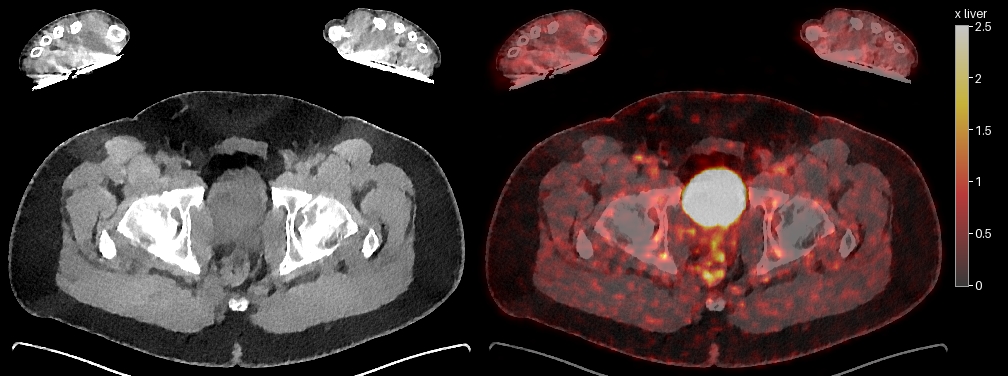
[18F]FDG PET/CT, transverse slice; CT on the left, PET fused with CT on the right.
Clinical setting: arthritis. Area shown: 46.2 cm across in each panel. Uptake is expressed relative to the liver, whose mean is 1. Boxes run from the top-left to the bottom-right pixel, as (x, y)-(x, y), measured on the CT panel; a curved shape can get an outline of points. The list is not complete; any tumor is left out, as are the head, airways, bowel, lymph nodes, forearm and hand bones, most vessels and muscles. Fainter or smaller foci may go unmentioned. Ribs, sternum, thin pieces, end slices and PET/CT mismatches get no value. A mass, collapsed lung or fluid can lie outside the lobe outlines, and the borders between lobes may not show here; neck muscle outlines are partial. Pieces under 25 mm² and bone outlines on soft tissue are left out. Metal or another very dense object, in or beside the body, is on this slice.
The slice passes through the pelvis.
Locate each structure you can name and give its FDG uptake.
On this slice:
Urinary bladder: (208, 169)-(267, 225); peak above 2.5 times the liver's mean, the top of the scale
Left femoral artery: (310, 153)-(323, 165)
Right femoral artery: (156, 152)-(167, 162)
Left femoral vein: (295, 161)-(309, 179)
Right femoral vein: (167, 156)-(181, 172)
Left gluteus maximus: (256, 256)-(407, 331); mean uptake 0.3 times the liver's
Right gluteus maximus: (62, 256)-(217, 329); mean uptake 0.3 times the liver's
Left gluteus medius: (358, 256)-(384, 269)
Right gluteus medius: (67, 203)-(104, 262); mean uptake 0.4 times the liver's
Left iliopsoas: (311, 156)-(351, 200); mean uptake 0.2 times the liver's
Right iliopsoas: (127, 155)-(161, 183); mean uptake 0.3 times the liver's
Left hip bone around the acetabulum: outline (271, 186) (311, 195) (310, 202) (294, 215) (294, 233) (308, 242) (331, 249) (330, 254) (300, 265) (290, 273) (280, 274) (280, 265) (286, 256) (288, 214) (272, 202); mean uptake 0.6 times the liver's
Right hip bone around the acetabulum: (148, 186)-(204, 273); mean uptake 0.6 times the liver's
Coccyx or lowest sacrum: (229, 300)-(247, 308)
Left femur: (300, 195)-(380, 259); mean uptake 0.1 times the liver's
Right femur: (97, 195)-(176, 262); mean uptake 0.2 times the liver's